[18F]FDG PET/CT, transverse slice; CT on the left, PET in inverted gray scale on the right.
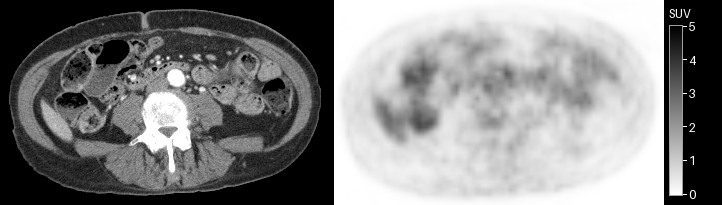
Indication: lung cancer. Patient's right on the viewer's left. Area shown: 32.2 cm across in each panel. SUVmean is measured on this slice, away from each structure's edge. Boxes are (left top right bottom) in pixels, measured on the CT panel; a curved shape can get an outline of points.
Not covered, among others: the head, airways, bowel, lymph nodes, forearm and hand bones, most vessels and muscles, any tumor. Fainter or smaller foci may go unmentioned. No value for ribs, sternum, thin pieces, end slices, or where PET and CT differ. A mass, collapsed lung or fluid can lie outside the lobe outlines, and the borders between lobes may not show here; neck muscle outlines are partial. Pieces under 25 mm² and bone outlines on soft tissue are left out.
Abdomen.
Anatomy and uptake:
Liver: (41 100 70 139); SUVmean 2.6
Aorta: (168 70 183 86)
Inferior vena cava: (148 77 166 90)
Left deep back muscles: (178 144 229 184); SUVmean 0.7
Right deep back muscles: (107 148 166 187); SUVmean 0.7
Left psoas: (195 94 221 127); SUVmean 1.0
Right psoas: (115 96 141 133); SUVmean 0.8
Vertebrae (parts of two levels): (130 93 191 172) and (173 137 184 149) and (155 139 163 150); SUVmean 1.6